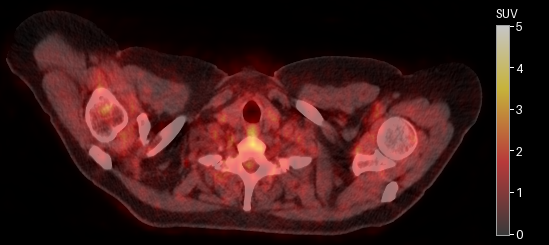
PET/CT with FDG, transverse slice; fused image.
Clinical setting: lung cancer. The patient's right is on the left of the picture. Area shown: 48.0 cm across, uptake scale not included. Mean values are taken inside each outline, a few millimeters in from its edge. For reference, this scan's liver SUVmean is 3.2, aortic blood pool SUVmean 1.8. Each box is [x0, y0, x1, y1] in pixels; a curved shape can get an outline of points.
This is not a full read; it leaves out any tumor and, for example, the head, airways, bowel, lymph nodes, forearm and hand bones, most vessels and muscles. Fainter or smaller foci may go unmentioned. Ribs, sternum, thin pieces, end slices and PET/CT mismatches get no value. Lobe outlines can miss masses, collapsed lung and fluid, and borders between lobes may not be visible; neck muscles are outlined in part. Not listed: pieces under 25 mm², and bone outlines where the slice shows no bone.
Lower neck and top of the chest.
On this slice:
Left thyroid lobe: [263, 108, 278, 130]
Right thyroid lobe: [224, 107, 240, 128]; SUVmean 1.5, below the liver
Left deep back muscles: [254, 177, 282, 206]; SUVmean 1.0
Right deep back muscles: [214, 173, 242, 202]; SUVmean 1.2
Left clavicle: [295, 100, 322, 125]; SUVmean 1.1
Right clavicle: outline 181,116 185,117 184,122 167,139 166,144 151,155 143,154 158,142 161,131
Left humerus: [377, 117, 417, 161]; SUVmean 1.1
Right humerus: [85, 88, 128, 143]; SUVmean 1.6
Left scapula: [352, 149, 397, 174] and [382, 182, 397, 201]; SUVmean 1.2
Right scapula: [136, 114, 150, 153] and [90, 144, 110, 169]; SUVmean 1.2
Vertebrae (parts of two levels): [237, 137, 265, 156] and outline 240,153 245,157 240,165 249,175 260,168 257,162 260,157 285,169 279,174 263,174 254,183 248,209 245,209 243,178 236,171 215,168 220,161 234,160; SUVmean 2.1
Right rib: [200, 154, 221, 165]
Left rib: [277, 156, 310, 168]